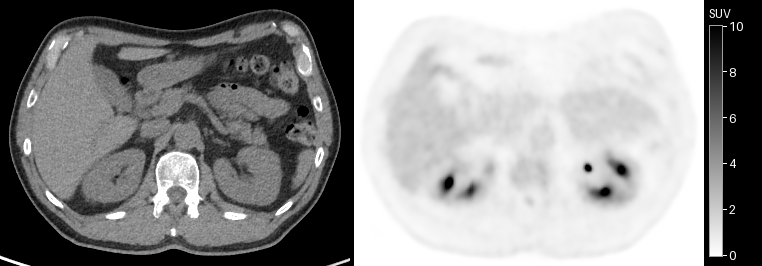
18F-FDG PET/CT, axial slice; left: CT; right: PET, darker meaning more uptake.
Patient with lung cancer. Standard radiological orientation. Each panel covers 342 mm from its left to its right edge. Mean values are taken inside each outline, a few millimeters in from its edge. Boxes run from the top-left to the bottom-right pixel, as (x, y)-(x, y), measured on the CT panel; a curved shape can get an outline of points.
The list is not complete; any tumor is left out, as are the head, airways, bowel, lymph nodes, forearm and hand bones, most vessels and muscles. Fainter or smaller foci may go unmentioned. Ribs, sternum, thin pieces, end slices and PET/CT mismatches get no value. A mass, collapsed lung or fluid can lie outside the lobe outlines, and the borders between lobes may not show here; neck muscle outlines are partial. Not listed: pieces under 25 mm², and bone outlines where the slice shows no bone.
Abdomen.
Left adrenal gland at (212, 138)-(228, 144). Gallbladder (93, 64)-(124, 104): SUVmean 1.2. Left kidney (213, 147)-(281, 204): SUVmean 4.1. Right kidney (82, 148)-(144, 201): SUVmean 3.7. Liver, (32, 38)-(135, 198) and (118, 47)-(166, 60), SUVmean 1.9. Pancreas (225, 119)-(266, 146) and (152, 85)-(191, 114): SUVmean 1.4. Spleen: (293, 148)-(314, 186). Stomach (138, 55)-(214, 89): SUVmean 0.5. Aorta (173, 124)-(200, 147): SUVmean 1.6. Inferior vena cava (141, 118)-(168, 137): SUVmean 1.6. Portal and splenic vein: outline (184, 95) (203, 99) (224, 128) (224, 134) (216, 129) (207, 113) (194, 101) (184, 100) (176, 109) (173, 105). Left deep back muscles, (182, 208)-(267, 242), SUVmean 0.6. Right deep back muscles, (84, 209)-(169, 241), SUVmean 0.6. Left psoas at (203, 166)-(213, 190). Right psoas: (143, 173)-(152, 192). Vertebra, (153, 152)-(199, 216), SUVmean 1.9. The right ribs are at (27, 90)-(35, 106) and (24, 139)-(29, 154) and (46, 192)-(61, 207) and (106, 212)-(124, 218). The left ribs are at (314, 98)-(321, 110) and (315, 148)-(323, 165) and (276, 203)-(291, 214) and (224, 212)-(244, 219).
On PET there is increased uptake at (229, 163)-(238, 172), (235, 184)-(260, 200) and (253, 158)-(275, 179), in or next to the left kidney (brightest of these: peak above SUV 10, the top of the scale). Increased uptake in or close to the right kidney lies at (85, 172)-(100, 195) and (105, 182)-(124, 198); highest among them: peak above SUV 10, the top of the scale.